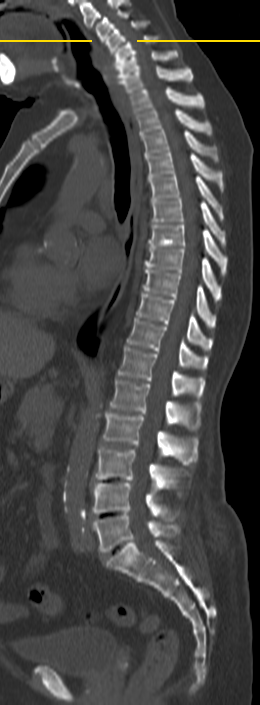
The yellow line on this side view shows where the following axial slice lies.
The slice is at C4.
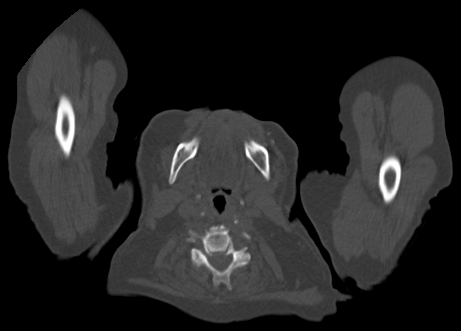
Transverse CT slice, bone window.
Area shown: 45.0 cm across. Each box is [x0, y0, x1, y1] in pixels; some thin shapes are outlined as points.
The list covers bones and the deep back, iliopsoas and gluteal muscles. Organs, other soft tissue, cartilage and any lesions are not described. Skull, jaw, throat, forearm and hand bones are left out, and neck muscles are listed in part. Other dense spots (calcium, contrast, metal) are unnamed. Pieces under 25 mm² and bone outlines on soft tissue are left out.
[{"structure": "part of C3", "location": "[210, 225, 223, 229]"}, {"structure": "C4 vertebra", "location": "[187, 228, 231, 250] and [243, 233, 249, 238]"}, {"structure": "part of C5", "location": "outline 230,242 235,251 246,247 248,262 229,273 231,289 222,281 213,286 212,271 205,264 193,264 192,248 200,251 215,270 223,271 233,259 232,253 226,253"}, {"structure": "left humerus", "location": "[379, 154, 400, 204]"}, {"structure": "right humerus", "location": "[55, 94, 74, 157]"}, {"structure": "left deep back muscles (part)", "location": "[232, 270, 254, 292]"}]